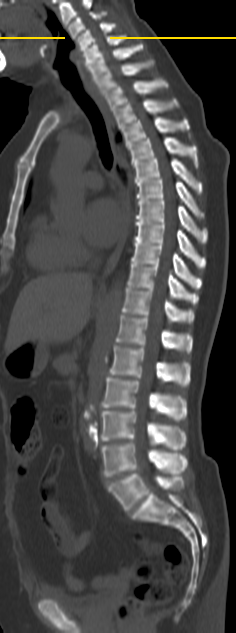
Sagittal CT along the spine; the yellow line, broken over the vertebra, marks the level of the next picture.
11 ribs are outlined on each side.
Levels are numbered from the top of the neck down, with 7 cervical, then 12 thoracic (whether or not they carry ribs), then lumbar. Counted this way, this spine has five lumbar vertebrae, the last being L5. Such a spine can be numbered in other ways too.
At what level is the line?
The line runs through the body of C4.
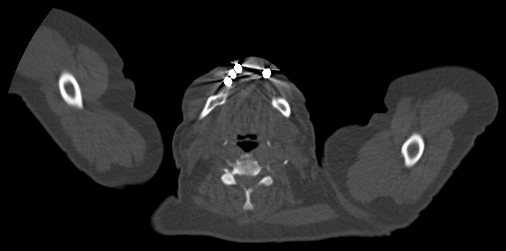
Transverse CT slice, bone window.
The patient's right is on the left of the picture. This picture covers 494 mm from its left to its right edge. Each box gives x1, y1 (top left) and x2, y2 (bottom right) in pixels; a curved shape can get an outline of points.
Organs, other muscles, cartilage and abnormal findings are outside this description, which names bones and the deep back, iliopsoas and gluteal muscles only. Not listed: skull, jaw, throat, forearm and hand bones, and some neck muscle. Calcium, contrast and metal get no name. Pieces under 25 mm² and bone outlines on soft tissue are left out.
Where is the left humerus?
At x1=401 y1=132 x2=424 y2=167.
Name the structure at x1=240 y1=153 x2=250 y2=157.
Part of C3.
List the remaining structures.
Right humerus: x1=58 y1=70 x2=82 y2=109
Left deep back muscles (part): x1=254 y1=193 x2=270 y2=212
C4 vertebra: x1=222 y1=160 x2=261 y2=183
Right deep back muscles (part): x1=219 y1=196 x2=233 y2=208
Part of C5: x1=244 y1=187 x2=252 y2=209 and x1=259 y1=176 x2=272 y2=185